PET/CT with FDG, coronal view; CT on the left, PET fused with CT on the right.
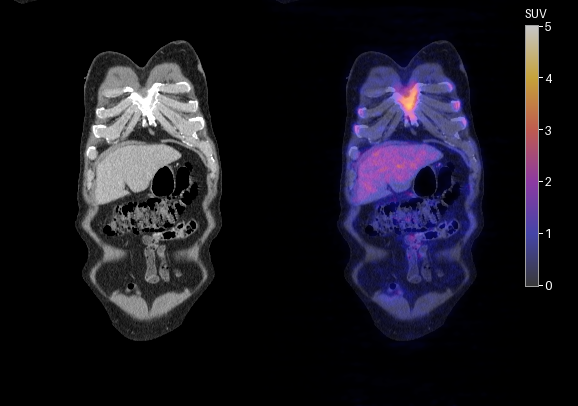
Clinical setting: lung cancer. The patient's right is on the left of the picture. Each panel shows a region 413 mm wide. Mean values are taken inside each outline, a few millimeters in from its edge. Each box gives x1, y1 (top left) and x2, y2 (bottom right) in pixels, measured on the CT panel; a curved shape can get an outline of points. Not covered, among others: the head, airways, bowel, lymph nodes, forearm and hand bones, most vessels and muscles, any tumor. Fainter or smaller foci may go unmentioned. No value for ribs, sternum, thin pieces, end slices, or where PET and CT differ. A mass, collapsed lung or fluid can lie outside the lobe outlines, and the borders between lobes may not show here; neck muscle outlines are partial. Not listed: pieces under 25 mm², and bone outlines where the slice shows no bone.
The plane lies in the front part of the trunk.
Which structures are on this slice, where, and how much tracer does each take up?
Structures:
- Liver: x1=95 y1=144 x2=180 y2=203; SUVmean about 1.8
- Stomach: x1=149 y1=164 x2=174 y2=195; SUVmean about 0.1
- Sternum: x1=131 y1=84 x2=155 y2=117
- Right ribs: x1=96 y1=108 x2=99 y2=114 and x1=93 y1=125 x2=97 y2=133
- Left ribs: x1=193 y1=101 x2=197 y2=106 and x1=200 y1=117 x2=203 y2=123